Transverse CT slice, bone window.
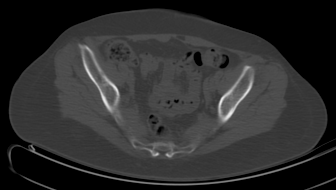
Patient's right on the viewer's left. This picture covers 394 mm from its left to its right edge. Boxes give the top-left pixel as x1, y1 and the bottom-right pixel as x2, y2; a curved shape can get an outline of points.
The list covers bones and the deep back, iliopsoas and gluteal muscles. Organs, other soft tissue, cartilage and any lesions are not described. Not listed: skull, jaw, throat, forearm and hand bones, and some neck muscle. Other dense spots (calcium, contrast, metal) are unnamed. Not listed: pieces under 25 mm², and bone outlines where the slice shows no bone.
Pelvis.
Left ilium: x1=218 y1=66 x2=254 y2=123. The right ilium is at outline 79,44 92,51 101,69 117,88 122,119 119,123 106,108 98,88 85,70. Sacrum at x1=129 y1=136 x2=197 y2=157. Left gluteus maximus: outline 267,115 274,117 269,128 214,151 197,153 201,146 233,127. Right gluteus maximus: outline 61,94 75,100 116,129 127,140 131,149 125,151 119,148 90,127 67,115 60,105. Left gluteus medius at x1=234 y1=70 x2=284 y2=122. Right gluteus medius at outline 60,52 67,54 71,73 102,111 72,98 58,87 56,56. The left gluteus minimus is at outline 263,68 271,70 264,89 246,106 239,109 240,102 253,87 259,71. Right gluteus minimus at outline 71,47 76,49 83,69 97,89 98,98 76,74 70,58. Left iliopsoas: outline 250,57 254,62 243,66 228,88 221,91 214,85 212,78 217,72 229,70. Right iliopsoas at x1=96 y1=53 x2=127 y2=84.